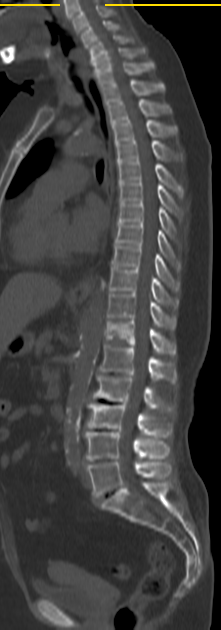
The yellow line on this side view shows where the following axial slice lies.
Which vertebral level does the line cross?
The line runs through the body of C2.
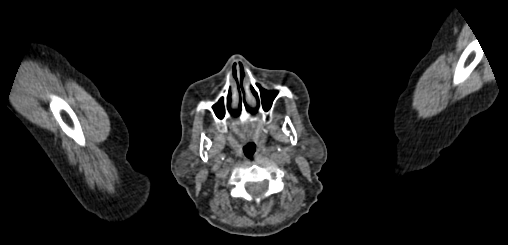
CT, axial slice, soft-tissue window.
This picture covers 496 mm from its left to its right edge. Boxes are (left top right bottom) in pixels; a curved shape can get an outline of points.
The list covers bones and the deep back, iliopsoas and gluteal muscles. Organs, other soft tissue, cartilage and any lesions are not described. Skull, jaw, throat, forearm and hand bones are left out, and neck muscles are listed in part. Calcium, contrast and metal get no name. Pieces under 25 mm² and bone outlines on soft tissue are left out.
Labeled structures:
- C2: (229 166 283 200)
- Left humerus: (453 40 482 84)
- Right humerus: (50 95 84 144)